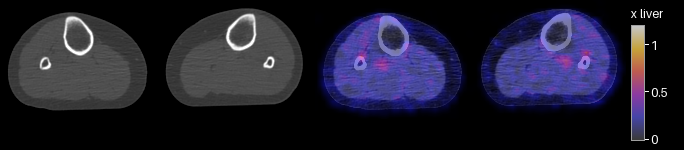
PET/CT with FDG, transverse slice (bone window); CT on the left, PET fused with CT on the right.
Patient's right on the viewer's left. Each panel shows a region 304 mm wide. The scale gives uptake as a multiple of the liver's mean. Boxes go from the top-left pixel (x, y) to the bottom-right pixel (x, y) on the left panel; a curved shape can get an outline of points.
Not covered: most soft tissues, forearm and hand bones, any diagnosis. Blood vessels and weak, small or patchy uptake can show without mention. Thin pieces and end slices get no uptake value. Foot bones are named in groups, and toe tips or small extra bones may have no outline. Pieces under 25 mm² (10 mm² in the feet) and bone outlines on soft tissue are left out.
The slice passes through the lower legs.
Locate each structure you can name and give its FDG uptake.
| Structure | Location | Uptake |
|---|---|---|
| left fibula | (263, 56) to (274, 68) | - |
| right fibula | (39, 56) to (51, 70) | - |
| left tibia | (225, 13) to (256, 51) | mean uptake 0.1 times the liver's |
| right tibia | (63, 15) to (93, 56) | mean uptake 0.1 times the liver's |